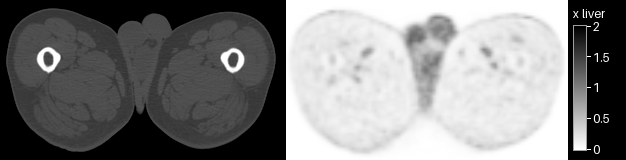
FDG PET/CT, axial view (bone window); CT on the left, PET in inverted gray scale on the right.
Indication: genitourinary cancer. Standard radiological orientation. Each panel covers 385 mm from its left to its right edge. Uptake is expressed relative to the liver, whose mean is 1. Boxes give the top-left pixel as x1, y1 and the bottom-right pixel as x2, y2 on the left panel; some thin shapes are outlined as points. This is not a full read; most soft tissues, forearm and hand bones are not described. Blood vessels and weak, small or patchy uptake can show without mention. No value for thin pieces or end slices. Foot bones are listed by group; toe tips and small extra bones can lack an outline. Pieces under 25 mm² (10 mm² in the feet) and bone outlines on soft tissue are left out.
Thigh level.
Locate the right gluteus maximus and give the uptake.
At x1=40 y1=104 x2=74 y2=131; mean uptake 0.1 times the liver's.
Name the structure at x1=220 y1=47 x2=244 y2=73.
Left femur, mean uptake 0.2 times the liver's.
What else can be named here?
Right femur: x1=36 y1=46 x2=60 y2=73; mean uptake 0.2 times the liver's
Left gluteus maximus: x1=221 y1=102 x2=237 y2=120